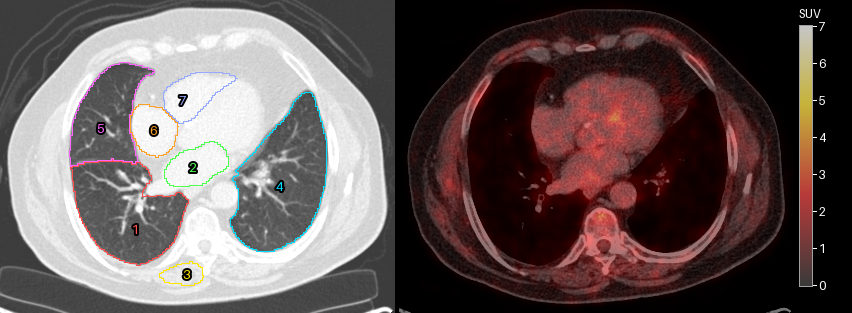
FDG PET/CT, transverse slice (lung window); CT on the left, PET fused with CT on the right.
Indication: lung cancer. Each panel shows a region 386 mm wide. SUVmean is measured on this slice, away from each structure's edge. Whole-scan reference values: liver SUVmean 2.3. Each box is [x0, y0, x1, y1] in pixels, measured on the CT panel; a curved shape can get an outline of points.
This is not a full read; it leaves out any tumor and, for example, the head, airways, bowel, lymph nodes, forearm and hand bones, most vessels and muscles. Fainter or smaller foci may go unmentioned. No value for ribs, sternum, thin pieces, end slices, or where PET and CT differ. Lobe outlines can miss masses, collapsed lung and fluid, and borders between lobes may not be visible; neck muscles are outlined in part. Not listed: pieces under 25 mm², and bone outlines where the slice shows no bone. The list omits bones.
The slice passes through the chest.
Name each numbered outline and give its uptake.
1: right lower lobe, SUVmean about 0.5, well below the liver
2: left atrium, SUVmean about 1.7, below the liver
3: right deep back muscles, SUVmean about 1.1
4: left lower lobe, SUVmean about 0.5, well below the liver
5: right middle lobe, SUVmean about 0.4, well below the liver
6: right atrium, SUVmean about 1.4, below the liver
7: right ventricle, SUVmean about 1.4, below the liver
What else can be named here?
Myocardium: outline 236,79 255,84 262,92 266,109 262,137 254,148 243,154 235,154 229,149 249,134 255,121 255,101 246,89 236,91 217,117 209,120 195,118 216,93; SUVmean about 1.5, below the liver
Left ventricle: [195, 90, 255, 149]; SUVmean about 1.7, below the liver
Aorta: [210, 182, 237, 208] and [178, 130, 192, 146]; SUVmean about 1.6, below the liver
Left deep back muscles: [213, 259, 260, 278]; SUVmean about 1.2